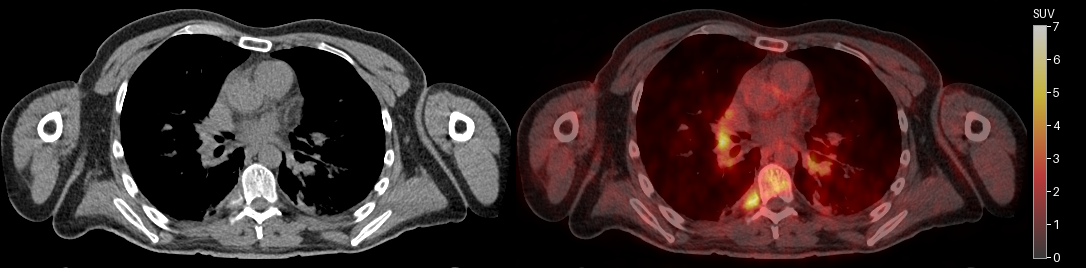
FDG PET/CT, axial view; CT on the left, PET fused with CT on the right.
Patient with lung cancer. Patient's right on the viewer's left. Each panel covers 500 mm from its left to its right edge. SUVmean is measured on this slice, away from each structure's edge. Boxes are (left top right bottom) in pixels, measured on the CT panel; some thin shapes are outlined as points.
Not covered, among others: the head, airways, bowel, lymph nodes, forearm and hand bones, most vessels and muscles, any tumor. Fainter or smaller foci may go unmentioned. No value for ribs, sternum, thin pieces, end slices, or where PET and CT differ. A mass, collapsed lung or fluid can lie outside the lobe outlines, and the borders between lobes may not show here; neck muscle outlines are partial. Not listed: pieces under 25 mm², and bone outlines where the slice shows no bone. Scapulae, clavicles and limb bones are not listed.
Thoracic level.
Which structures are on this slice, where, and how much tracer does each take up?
The lower lobe of the left lung is at (278 149 382 214) and (295 149 308 157), mean SUV 1.2. Lower lobe of the right lung, (129 149 243 220), mean SUV 1.0. Middle lobe of the right lung at (147 102 211 155). Upper lobe of the left lung (272 47 384 161): mean SUV 0.6. Upper lobe of the right lung, (121 35 248 163), mean SUV 0.5. Left atrium (243 119 276 140): mean SUV 1.4. Right atrium at (221 79 228 92). Aorta, (228 79 262 112) and (258 146 282 168), mean SUV 1.7. The right ventricular outflow tract where it becomes the main pulmonary artery is at (257 62 291 98), mean SUV 1.6. Left paraspinal muscles, (264 218 300 240), mean SUV 0.9. Right paraspinal muscles (214 219 254 240): mean SUV 1.0. Sternum: (239 37 271 51). The vertebrae (parts of two levels) are at (241 164 276 205) and (229 207 280 223) and (255 226 262 237), mean SUV 3.5. The right ribs are at (172 25 191 35) and (117 82 126 112) and (114 141 122 157) and (123 175 137 197) and (232 196 240 205) and (144 207 170 229). The left ribs are at (320 44 353 63) and (383 112 390 131) and (385 150 393 165) and (375 178 387 194) and (354 202 373 222).
Focal uptake in the chest, right of the midline, next to the middle lobe of the right lung, at (200 111 216 153): SUV up to 6.2 here. Focal uptake in the chest, right of the midline, next to the spine and the lower lobe of the right lung, at (227 187 245 210): SUV up to 5.7 here. Focal uptake in the chest, left of the midline, next to the lower lobe of the left lung, at (291 153 314 174): SUV up to 3.8 here. A focus of increased uptake lies in the chest, right of the midline, next to the lower lobe of the right lung, at (204 155 217 168); SUV up to 3.6 here.